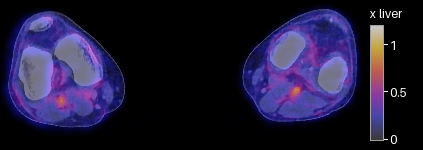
FDG PET/CT, axial slice; fused image.
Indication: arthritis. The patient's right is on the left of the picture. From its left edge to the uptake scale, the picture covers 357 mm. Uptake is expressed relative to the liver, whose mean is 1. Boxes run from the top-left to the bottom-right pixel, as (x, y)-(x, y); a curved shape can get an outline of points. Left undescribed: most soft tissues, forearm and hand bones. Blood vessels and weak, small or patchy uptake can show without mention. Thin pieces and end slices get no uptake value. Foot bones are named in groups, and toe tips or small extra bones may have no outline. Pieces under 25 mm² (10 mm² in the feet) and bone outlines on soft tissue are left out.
Level of the knees.
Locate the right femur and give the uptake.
At (19, 33)-(101, 98); about 0.1 x liver.
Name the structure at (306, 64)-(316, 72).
Left tibia.
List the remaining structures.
Right kneecap: (30, 16)-(52, 29)
Left femur: (271, 30)-(308, 69) and (317, 56)-(346, 92); about 0.1 x liver